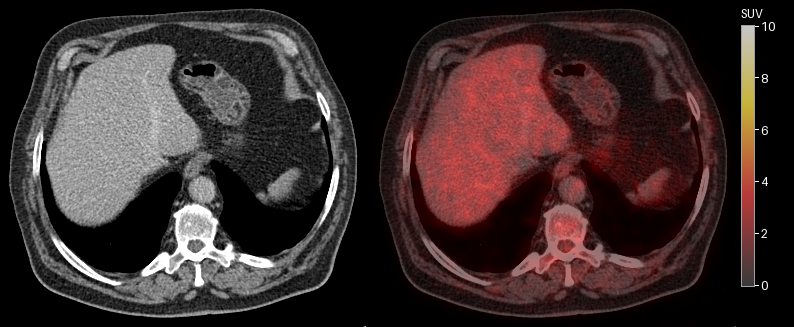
18F-FDG PET/CT, axial view; left: CT; right: fused PET/CT.
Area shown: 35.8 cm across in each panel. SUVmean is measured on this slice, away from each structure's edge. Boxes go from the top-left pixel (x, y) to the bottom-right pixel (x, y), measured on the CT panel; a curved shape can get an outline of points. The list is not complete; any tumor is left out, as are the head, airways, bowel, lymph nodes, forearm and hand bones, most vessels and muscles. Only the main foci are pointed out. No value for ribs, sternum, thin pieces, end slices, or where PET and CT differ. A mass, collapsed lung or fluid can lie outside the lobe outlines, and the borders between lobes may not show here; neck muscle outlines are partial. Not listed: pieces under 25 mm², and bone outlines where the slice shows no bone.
Level of the lung bases and upper abdomen.
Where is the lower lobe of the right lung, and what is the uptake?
Outline (43, 153) (42, 163) (48, 183) (49, 197) (53, 201) (54, 208) (66, 221) (83, 229) (110, 226) (160, 179) (176, 173) (180, 179) (180, 186) (171, 201) (168, 220) (153, 259) (134, 271) (107, 271) (87, 262) (71, 246) (67, 245) (50, 220) (44, 200) (43, 184) (41, 183) (41, 155); mean SUV 0.5.
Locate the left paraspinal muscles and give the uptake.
At (203, 263) to (259, 289); mean SUV 1.3.
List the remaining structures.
Aorta: (187, 175) to (216, 202); mean SUV 1.7
Left ribs: (317, 92) to (328, 118) and (321, 166) to (337, 220) and outline (228, 245) (236, 255) (242, 254) (263, 258) (271, 261) (273, 266) (251, 265) (236, 256) (232, 258) (230, 252) (226, 249)
Right paraspinal muscles: (138, 266) to (193, 299); mean SUV 1.0
Right ribs: (34, 127) to (42, 171) and outline (52, 236) (56, 236) (92, 272) (106, 280) (119, 283) (114, 285) (104, 282) (81, 271) (64, 257) (52, 240) and (141, 252) to (167, 275)
Stomach with its contents: (180, 59) to (250, 146); mean SUV 1.2
Lower lobe of the left lung: (215, 166) to (331, 254) and (323, 119) to (327, 134); mean SUV 0.4
Vertebrae (parts of two levels): (166, 206) to (228, 272) and (195, 266) to (202, 285); mean SUV 2.5
Liver: (44, 44) to (200, 187); mean SUV 2.5
IVC: (141, 155) to (168, 175); mean SUV 1.1